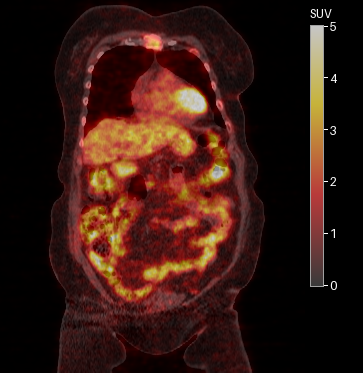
18F-FDG PET/CT, coronal reformat; fused image.
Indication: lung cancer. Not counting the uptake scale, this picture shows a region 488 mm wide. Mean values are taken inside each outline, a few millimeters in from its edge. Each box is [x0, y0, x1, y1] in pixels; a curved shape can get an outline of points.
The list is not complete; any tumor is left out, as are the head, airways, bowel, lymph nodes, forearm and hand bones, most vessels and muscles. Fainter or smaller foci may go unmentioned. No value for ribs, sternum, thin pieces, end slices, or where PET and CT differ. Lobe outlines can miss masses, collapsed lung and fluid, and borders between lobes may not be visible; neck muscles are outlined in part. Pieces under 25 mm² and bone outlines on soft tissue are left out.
The plane lies in the front part of the trunk.
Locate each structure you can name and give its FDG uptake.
The liver is at [82, 118, 188, 164], SUVmean 2.7. The right lower lobe is at outline 98,116 103,117 95,125 89,128 84,134 84,127 86,122 94,120 and [111, 114, 122, 117]. Right middle lobe, [86, 71, 137, 121], SUVmean 0.5. Left upper lobe outline 172,51 190,52 203,64 214,94 215,108 220,114 224,126 216,123 215,111 207,97 202,95 193,83 176,74 168,66 161,65 158,61 158,52: SUVmean 0.6. The right upper lobe is at [94, 47, 152, 76], SUVmean 0.5. Pancreas at [149, 154, 162, 162]. The stomach is at [172, 137, 195, 155] and [111, 163, 136, 175], SUVmean 3.1. The myocardium is at [178, 86, 206, 119], peak above SUV 5, the top of the scale. Right atrium, [130, 81, 143, 115], SUVmean 1.6. The left ventricle is at [189, 97, 199, 111]. Right ventricle, [145, 69, 192, 125], SUVmean 2.0. The sternum is at [142, 34, 162, 50]. The right ribs are at [97, 52, 102, 57] and [88, 66, 93, 72] and [86, 81, 89, 87] and [83, 97, 87, 104] and [81, 116, 84, 125] and [79, 139, 82, 145]. The left ribs are at [204, 64, 209, 70] and [212, 81, 215, 89] and [216, 101, 221, 108] and [225, 122, 230, 130].
Further areas of uptake in the abdomen or pelvis: [211, 165, 222, 179], [91, 253, 99, 267], [109, 234, 116, 241], [90, 232, 96, 237], [92, 176, 95, 185] and [203, 253, 210, 258]; brightest of these: peak above SUV 5, the top of the scale.